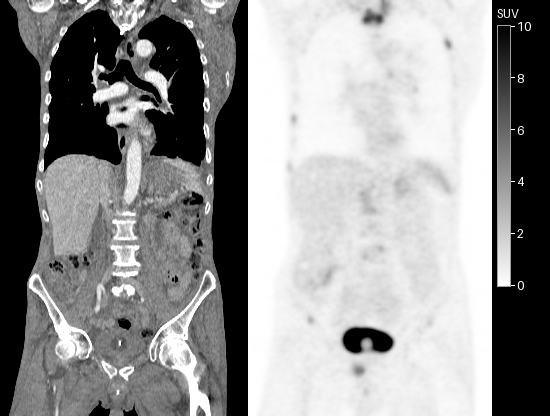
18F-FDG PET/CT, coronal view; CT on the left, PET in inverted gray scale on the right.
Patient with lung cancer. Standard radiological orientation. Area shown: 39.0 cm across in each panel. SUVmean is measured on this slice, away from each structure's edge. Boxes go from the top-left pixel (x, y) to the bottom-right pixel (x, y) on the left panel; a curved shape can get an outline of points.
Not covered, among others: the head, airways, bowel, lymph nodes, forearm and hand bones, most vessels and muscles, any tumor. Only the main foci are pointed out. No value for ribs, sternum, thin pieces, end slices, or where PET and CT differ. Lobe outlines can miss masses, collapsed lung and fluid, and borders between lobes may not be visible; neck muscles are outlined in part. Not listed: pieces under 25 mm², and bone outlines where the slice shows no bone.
The plane lies in the middle of the trunk.
[{"structure": "left adrenal gland", "location": "(148, 186) to (150, 194)"}, {"structure": "urinary bladder", "location": "(100, 347) to (141, 357)", "uptake": "peak over SUV 10, where the scale ends"}, {"structure": "liver", "location": "(43, 156) to (98, 254)", "uptake": "SUVmean about 1.3"}, {"structure": "left lower lobe", "location": "(150, 75) to (204, 164)", "uptake": "SUVmean about 0.3"}, {"structure": "right lower lobe", "location": "(45, 109) to (113, 166) and (51, 114) to (56, 117)", "uptake": "SUVmean about 0.2"}, {"structure": "right middle lobe", "location": "(48, 92) to (99, 132)", "uptake": "SUVmean about 0.3"}, {"structure": "left upper lobe", "location": "(139, 15) to (201, 81)", "uptake": "SUVmean about 0.3"}, {"structure": "right upper lobe", "location": "(50, 13) to (116, 95)", "uptake": "SUVmean about 0.3"}, {"structure": "pancreas", "location": "(153, 197) to (175, 209)"}, {"structure": "spleen", "location": "(165, 159) to (197, 190)", "uptake": "SUVmean about 2.0"}, {"structure": "stomach", "location": "(152, 163) to (173, 194)", "uptake": "SUVmean about 1.6"}, {"structure": "left atrium", "location": "(109, 101) to (136, 123)", "uptake": "SUVmean about 1.5"}, {"structure": "aorta", "location": "(124, 139) to (140, 203) and (136, 39) to (151, 55)", "uptake": "SUVmean about 1.3"}, {"structure": "right iliac artery", "location": "(95, 283) to (102, 312)"}, {"structure": "left iliac vein", "location": "outline (124, 277) (137, 279) (143, 285) (143, 288) (147, 290) (152, 307) (152, 316) (144, 298) (133, 286) (125, 282)", "uptake": "SUVmean about 1.3"}, {"structure": "right common iliac vein", "location": "(101, 268) to (110, 282)"}, {"structure": "right iliac vein", "location": "(87, 311) to (91, 318)"}, {"structure": "inferior vena cava", "location": "(97, 161) to (110, 218)", "uptake": "SUVmean about 1.5"}, {"structure": "portal and splenic vein", "location": "(156, 199) to (162, 201) and (171, 193) to (175, 196)"}, {"structure": "pulmonary artery", "location": "(95, 84) to (126, 100) and (146, 73) to (167, 98)", "uptake": "SUVmean about 1.2"}, {"structure": "left gluteus medius", "location": "(205, 290) to (220, 349)", "uptake": "SUVmean about 0.5"}, {"structure": "right gluteus medius", "location": "(28, 307) to (35, 329)", "uptake": "SUVmean about 0.4"}, {"structure": "left gluteus minimus", "location": "(191, 304) to (206, 353)", "uptake": "SUVmean about 0.6"}, {"structure": "right gluteus minimus", "location": "(35, 294) to (47, 331)", "uptake": "SUVmean about 0.5"}, {"structure": "left iliopsoas", "location": "outline (146, 240) (152, 258) (156, 262) (162, 291) (170, 304) (181, 302) (190, 293) (191, 289) (197, 285) (197, 289) (189, 303) (166, 321) (158, 319) (146, 288) (144, 260) (141, 254) (141, 249) and (183, 379) to (187, 387)", "uptake": "SUVmean about 0.8"}, {"structure": "left psoas", "location": "(142, 232) to (145, 237)"}, {"structure": "right iliopsoas", "location": "outline (98, 253) (102, 257) (102, 267) (94, 287) (93, 303) (87, 311) (82, 325) (72, 327) (60, 309) (57, 308) (50, 292) (62, 304) (68, 307) (72, 305) (83, 288) and (45, 356) to (58, 372)", "uptake": "SUVmean about 0.7"}, {"structure": "left ilium and acetabulum", "location": "outline (205, 270) (208, 270) (212, 275) (214, 288) (195, 307) (187, 324) (187, 338) (184, 339) (184, 342) (170, 340) (156, 350) (156, 357) (154, 361) (151, 361) (149, 347) (153, 337) (163, 324) (173, 319) (190, 303) (202, 282)", "uptake": "SUVmean about 0.8"}, {"structure": "left pubic bone", "location": "(119, 365) to (132, 379)", "uptake": "SUVmean about 0.9"}, {"structure": "right ilium and acetabulum", "location": "outline (33, 274) (37, 274) (40, 277) (42, 286) (49, 294) (56, 308) (63, 315) (66, 323) (85, 332) (91, 343) (91, 355) (78, 357) (76, 350) (74, 351) (71, 345) (62, 340) (57, 334) (45, 302) (38, 293) (29, 288) (29, 277)", "uptake": "SUVmean about 0.8"}, {"structure": "right pubic bone", "location": "(101, 360) to (115, 378)", "uptake": "overlapped by the focus"}, {"structure": "left clavicle", "location": "(172, 0) to (176, 1)"}, {"structure": "right clavicle", "location": "(76, 0) to (86, 3)"}, {"structure": "left femur", "location": "(159, 339) to (209, 415)", "uptake": "SUVmean about 0.5"}, {"structure": "right femur", "location": "(55, 339) to (74, 359)", "uptake": "SUVmean about 0.6"}, {"structure": "left humerus", "location": "(201, 0) to (226, 8)", "uptake": "SUVmean about 0.5"}, {"structure": "right humerus", "location": "(28, 0) to (53, 12)", "uptake": "SUVmean about 0.5"}, {"structure": "left scapula", "location": "(204, 7) to (215, 14) and (226, 71) to (228, 83)"}, {"structure": "right scapula", "location": "(60, 0) to (66, 3)"}, {"structure": "vertebrae (parts of six levels)", "location": "(114, 0) to (121, 3) and (135, 0) to (143, 5) and (119, 11) to (136, 27) and (118, 212) to (134, 214) and (113, 219) to (136, 239) and (111, 245) to (138, 265) and (116, 272) to (137, 274) and (113, 285) to (133, 293)", "uptake": "SUVmean about 1.8 away from the focus"}, {"structure": "right ribs", "location": "(84, 0) to (97, 10) and (110, 9) to (113, 14) and (60, 28) to (66, 35) and (51, 43) to (58, 55) and (45, 71) to (49, 80) and (45, 94) to (50, 104) and (43, 114) to (49, 123) and (43, 133) to (47, 147) and (39, 161) to (42, 171) and (37, 180) to (41, 190) and (42, 210) to (47, 220)"}, {"structure": "left ribs", "location": "(184, 21) to (192, 27) and (197, 41) to (202, 48) and (200, 56) to (206, 63) and (203, 73) to (208, 81) and (204, 99) to (208, 111) and (204, 124) to (208, 138) and (205, 148) to (210, 162) and (207, 174) to (211, 185) and (205, 202) to (209, 213)"}]
Increased uptake in or close to the urinary bladder lies at (94, 326) to (145, 353); peak over SUV 10, where the scale ends.
There is a focus of increased uptake at the edge of the spine (peak SUV 7.7 in this picture), at (113, 0) to (141, 25). Focal uptake over the right pubic bone, at (107, 367) to (115, 374): peak SUV 5.1 in this picture. Focal uptake at the edge of a left rib, at (196, 39) to (201, 48): peak SUV 4.4 in this picture. At the edge of a vertebra, degenerative change or muscle can take up FDG; infection, inflammation or a tumor can look the same.